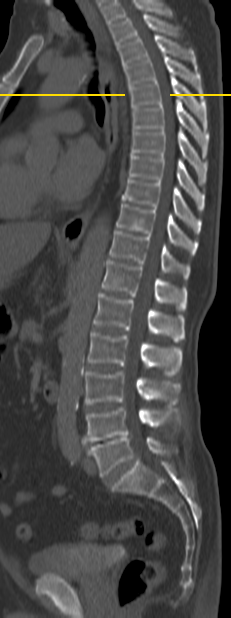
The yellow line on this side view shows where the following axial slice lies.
The line crosses the T5 vertebral body.
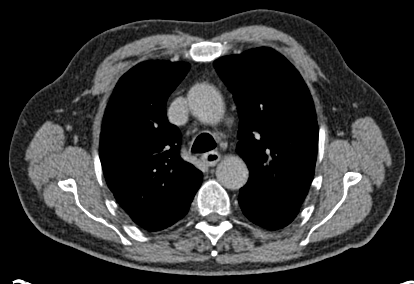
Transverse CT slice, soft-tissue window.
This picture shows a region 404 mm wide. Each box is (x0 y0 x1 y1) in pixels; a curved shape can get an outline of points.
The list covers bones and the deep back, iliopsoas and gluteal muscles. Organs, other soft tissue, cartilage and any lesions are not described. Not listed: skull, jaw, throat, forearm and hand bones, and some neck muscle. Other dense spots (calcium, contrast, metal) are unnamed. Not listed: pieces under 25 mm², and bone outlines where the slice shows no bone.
T5 vertebra: (198 181 228 216) and (195 223 231 243). Left 3rd rib at (318 129 324 162). Left 4th rib: (312 176 320 189). Left 5th rib at (301 207 313 225). The right 3rd rib is at (95 156 102 185). The right 4th rib is at (106 201 116 214). Right 5th rib at (124 227 148 240). Sternum at (190 42 221 60). Left scapula: outline 348,172 358,173 360,179 348,187 343,201 332,215 317,226 309,235 307,242 302,244 311,229 323,220 342,198 343,178. The right scapula is at outline 67,179 74,181 82,207 93,216 113,226 128,243 124,243 114,229 89,216 77,204 74,194 59,186 60,181. Left deep back muscles at (220 230 251 252). Right deep back muscles at (175 232 208 252).